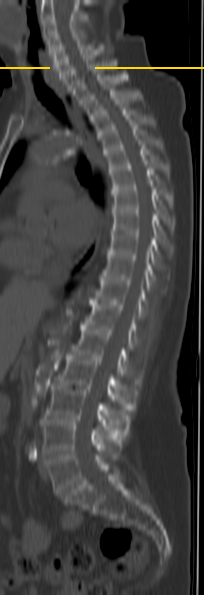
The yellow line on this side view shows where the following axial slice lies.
The slice is at C6.
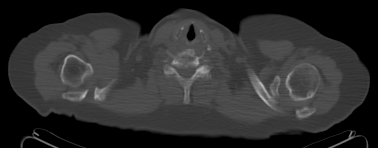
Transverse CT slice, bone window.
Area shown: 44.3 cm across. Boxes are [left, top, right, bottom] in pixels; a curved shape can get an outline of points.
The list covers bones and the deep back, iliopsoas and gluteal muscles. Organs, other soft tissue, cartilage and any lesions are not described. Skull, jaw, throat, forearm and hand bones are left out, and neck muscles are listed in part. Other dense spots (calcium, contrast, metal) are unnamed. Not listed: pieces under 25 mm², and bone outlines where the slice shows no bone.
C6 vertebra: [168, 50, 202, 66]. The part of C7 is at outline 165,65 174,69 185,80 188,80 198,68 204,65 209,66 210,69 208,76 205,74 199,76 190,83 189,101 185,103 183,102 184,87 180,79 174,73 165,73. Left clavicle at outline 252,76 256,77 281,102 281,110 272,108 262,99 253,84. The right clavicle is at [94, 87, 107, 99]. Left humerus at [285, 64, 317, 100]. Right humerus at [61, 54, 91, 87]. Left scapula: outline 288,90 306,100 314,108 314,111 303,117 298,116 296,109 301,109 303,106 308,107 309,104 307,101 305,104 294,105 292,103 302,102 284,99 291,98 and [270, 77, 280, 98]. Right scapula: [63, 85, 88, 100]. Left deep back muscles (part) at [192, 83, 212, 103]. Right deep back muscles (part): [158, 79, 179, 101].